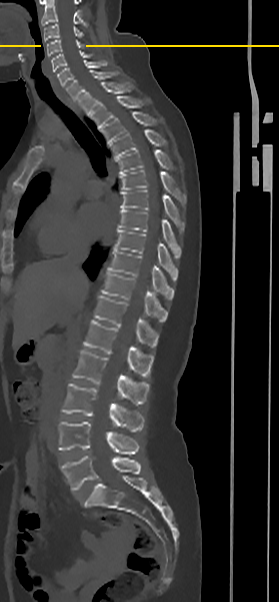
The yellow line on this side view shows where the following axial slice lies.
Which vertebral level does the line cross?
The line runs through the body of C4.
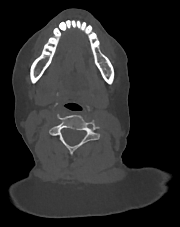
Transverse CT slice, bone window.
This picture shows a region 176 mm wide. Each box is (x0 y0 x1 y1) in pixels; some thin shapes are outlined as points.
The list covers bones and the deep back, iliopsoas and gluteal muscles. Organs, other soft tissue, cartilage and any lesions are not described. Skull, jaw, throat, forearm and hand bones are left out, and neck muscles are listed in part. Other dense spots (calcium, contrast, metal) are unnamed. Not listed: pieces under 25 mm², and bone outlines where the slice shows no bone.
On this slice:
- C4 vertebra: outline 56,115 59,118 80,115 85,121 83,131 60,130 61,138 69,147 77,147 87,135 100,138 87,141 75,150 72,157 67,157 67,148 49,134 53,125 61,123